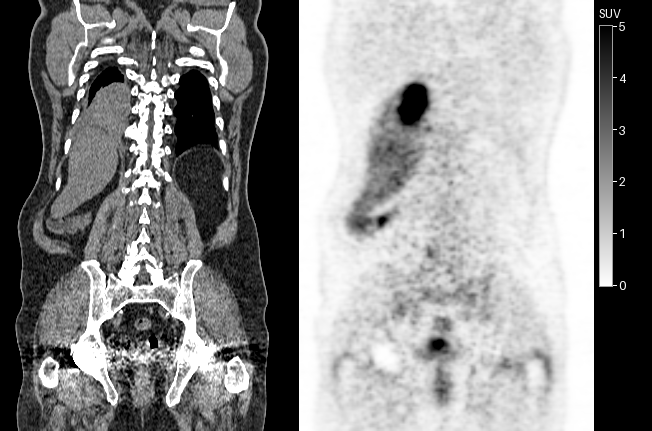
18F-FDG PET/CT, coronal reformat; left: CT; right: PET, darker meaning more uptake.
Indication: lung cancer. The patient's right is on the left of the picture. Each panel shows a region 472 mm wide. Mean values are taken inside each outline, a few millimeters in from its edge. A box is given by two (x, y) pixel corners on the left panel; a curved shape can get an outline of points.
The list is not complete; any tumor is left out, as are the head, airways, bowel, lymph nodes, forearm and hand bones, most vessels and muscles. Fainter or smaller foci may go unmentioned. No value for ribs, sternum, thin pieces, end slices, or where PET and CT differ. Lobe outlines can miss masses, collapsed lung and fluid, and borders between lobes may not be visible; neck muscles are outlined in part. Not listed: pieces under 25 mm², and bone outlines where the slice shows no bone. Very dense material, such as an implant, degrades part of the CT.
The plane lies in the back part of the trunk.
The liver is at (51, 127)-(117, 218). Lower lobe of the left lung at (174, 71)-(216, 155). The lower lobe of the right lung is at outline (107, 69) (116, 69) (116, 72) (110, 76) (121, 75) (122, 80) (112, 80) (103, 85) (101, 83) (90, 98) (89, 92) (93, 82). Left paraspinal muscles, (151, 189)-(188, 263) and (157, 36)-(176, 76), mean SUV 0.8. The right paraspinal muscles are at (106, 204)-(138, 261) and (129, 30)-(150, 78), mean SUV 0.7. Right gluteus maximus, (49, 407)-(63, 430), mean SUV 0.6. Left gluteus medius (194, 268)-(240, 342): mean SUV 0.8. Right gluteus medius, (39, 266)-(86, 346), mean SUV 0.8. The left gluteus minimus is at (204, 334)-(212, 338). Right gluteus minimus: (70, 320)-(83, 340). Left pelvic bone, outline (191, 259) (197, 259) (201, 262) (191, 279) (194, 331) (206, 345) (210, 343) (214, 349) (207, 366) (203, 370) (194, 371) (183, 386) (179, 394) (179, 400) (172, 406) (168, 406) (166, 394) (175, 378) (177, 370) (176, 352) (182, 344) (186, 329) (184, 322) (174, 315) (177, 310) (178, 298) (180, 297) (181, 274) (187, 262), mean SUV 1.1. Right pelvic bone outline (91, 259) (96, 260) (99, 264) (97, 267) (104, 275) (103, 295) (109, 318) (100, 322) (97, 333) (108, 360) (107, 376) (116, 392) (116, 402) (114, 404) (107, 400) (107, 394) (100, 380) (84, 372) (74, 363) (70, 349) (70, 345) (76, 343) (86, 331) (89, 314) (90, 281) (86, 272) (82, 269) (81, 262): mean SUV 0.9. The sacrum is at (104, 274)-(179, 316), mean SUV 1.8. The left femur is at (224, 356)-(248, 393), mean SUV 0.6. Right femur (38, 358)-(58, 387) and (72, 349)-(93, 372): mean SUV 0.4. Left scapula: outline (231, 2) (234, 4) (232, 12) (226, 27) (219, 36) (218, 43) (218, 53) (226, 64) (224, 83) (220, 83) (219, 77) (222, 72) (222, 66) (217, 57) (216, 36) (210, 31) (203, 31) (202, 29) (189, 31) (188, 24) (189, 26) (199, 24) (200, 26) (208, 26) (211, 30) (219, 30) (225, 23) (228, 6). Right scapula: outline (73, 0) (78, 2) (80, 16) (83, 21) (89, 22) (104, 19) (105, 21) (113, 21) (114, 25) (112, 27) (93, 25) (86, 30) (86, 44) (85, 46) (79, 46) (77, 49) (71, 66) (73, 80) (69, 83) (68, 66) (76, 47) (85, 38) (84, 26) (78, 20). Vertebrae (parts of 15 levels) (152, 32)-(154, 38) and (151, 41)-(154, 48) and (152, 58)-(154, 65) and (150, 69)-(155, 80) and (135, 75)-(161, 93) and (162, 77)-(169, 85) and (138, 92)-(150, 108) and (153, 94)-(165, 108) and (154, 107)-(163, 126) and (139, 109)-(147, 121) and (131, 124)-(146, 141) and (153, 124)-(163, 145) and (134, 142)-(146, 162) and (151, 142)-(163, 166) and (133, 157)-(155, 186) and (155, 167)-(163, 175) and (131, 180)-(136, 188) and (155, 182)-(158, 190) and (122, 187)-(128, 192) and (138, 187)-(150, 203) and (129, 201)-(132, 205) and (156, 202)-(158, 207) and (139, 208)-(149, 222) and outline (142, 229) (144, 229) (144, 233) (149, 238) (149, 241) (145, 241) (144, 243) (138, 241) (135, 244) (136, 252) (131, 252) (131, 244) (136, 241) and outline (128, 245) (128, 250) (137, 255) (142, 247) (144, 247) (147, 254) (155, 260) (156, 267) (149, 259) (139, 258) (128, 269) (128, 259) (126, 258) (129, 256) (127, 252) and (120, 260)-(139, 278) and (159, 262)-(161, 267) and (145, 264)-(160, 278): mean SUV 1.2. The right ribs are at (105, 39)-(112, 42) and (91, 47)-(122, 57) and (118, 58)-(131, 65) and (84, 62)-(96, 70) and (126, 69)-(134, 80) and (80, 75)-(87, 85) and (131, 86)-(137, 95) and (77, 90)-(83, 100) and (132, 103)-(137, 113) and (71, 109)-(78, 123) and (127, 122)-(136, 132) and (65, 139)-(69, 153) and (130, 144)-(135, 151) and (125, 169)-(130, 177) and (56, 178)-(59, 190). Left ribs at (190, 47)-(203, 55) and (177, 58)-(212, 72) and (170, 73)-(178, 83) and (209, 79)-(216, 89) and (167, 88)-(172, 98) and (213, 96)-(219, 110) and (164, 105)-(170, 115) and (216, 118)-(222, 128) and (164, 126)-(170, 132) and (220, 141)-(224, 153) and (164, 146)-(169, 153) and (164, 172)-(169, 179) and (224, 178)-(227, 188).
An area of increased uptake lies in the chest, right of the midline, next to the lower lobe of the right lung, covering (97, 82)-(128, 125); peak above the display maximum of SUV 5.
Further areas of uptake in the abdomen or pelvis: (132, 339)-(146, 349) and (79, 217)-(86, 226); highest among them: peak above the display maximum of SUV 5.